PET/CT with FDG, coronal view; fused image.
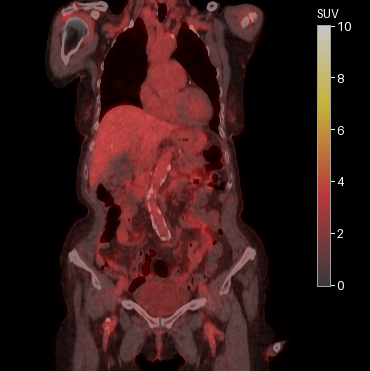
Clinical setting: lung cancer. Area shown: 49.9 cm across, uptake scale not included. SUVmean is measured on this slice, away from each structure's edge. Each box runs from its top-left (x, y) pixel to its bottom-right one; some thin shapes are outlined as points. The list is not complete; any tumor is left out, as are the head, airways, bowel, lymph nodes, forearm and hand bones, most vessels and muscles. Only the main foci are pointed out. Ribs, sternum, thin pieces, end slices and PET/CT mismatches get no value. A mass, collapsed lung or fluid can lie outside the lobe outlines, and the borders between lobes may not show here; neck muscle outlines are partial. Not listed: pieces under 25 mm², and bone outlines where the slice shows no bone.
The plane lies in the front part of the trunk.
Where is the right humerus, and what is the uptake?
At (61, 16) to (87, 64); SUVmean about 0.4.
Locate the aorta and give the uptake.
At (149, 35) to (174, 96) and (147, 188) to (168, 236) and (152, 151) to (170, 187); SUVmean about 2.8.
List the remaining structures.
Gallbladder: (115, 158) to (126, 171); SUVmean about 1.3
Right scapula: (62, 5) to (76, 17) and (90, 9) to (98, 18); SUVmean about 1.7
Stomach: (172, 130) to (205, 157) and (188, 165) to (194, 168); SUVmean about 2.6
Myocardium: outline (193, 86) (206, 93) (212, 107) (211, 117) (204, 126) (190, 126) (183, 122) (175, 112) (172, 104) (177, 97) (177, 93) (182, 88) (192, 88); SUVmean about 1.8
Left iliopsoas: outline (236, 258) (238, 258) (237, 265) (226, 276) (218, 290) (220, 297) (231, 302) (231, 314) (226, 321) (221, 321) (217, 309) (208, 296) (207, 285) (230, 266); SUVmean about 1.1
Right pubic bone: outline (121, 301) (131, 301) (137, 304) (147, 315) (156, 318) (158, 326) (151, 328) (137, 310) (123, 307); SUVmean about 1.4
Pancreas: (183, 156) to (199, 168)
Left external iliac or femoral vein: (198, 287) to (204, 296)
Right iliopsoas: (85, 267) to (115, 317); SUVmean about 1.1
Right ventricle: (160, 102) to (182, 124); SUVmean about 2.7
Portal and splenic vein: (129, 149) to (139, 157)
Left lower lobe: (214, 128) to (217, 131)
Right hip bone: outline (72, 250) (76, 251) (82, 263) (94, 274) (98, 281) (99, 289) (93, 286) (89, 270) (82, 266) (74, 265) (70, 261) (69, 253); SUVmean about 1.1
Inferior vena cava: (140, 172) to (147, 189) and (144, 156) to (149, 168)
Left acetabulum and pubic bone: outline (194, 299) (204, 299) (203, 305) (197, 308) (186, 308) (174, 320) (170, 328) (161, 326) (162, 318) (167, 318) (177, 309); SUVmean about 1.3
Right iliac or femoral artery: (117, 278) to (121, 286)
Left hip bone: outline (246, 248) (251, 248) (254, 251) (252, 259) (248, 259) (232, 274) (226, 293) (219, 294) (224, 281) (241, 259); SUVmean about 1.2
Left upper lobe: outline (183, 23) (187, 25) (188, 30) (195, 33) (203, 42) (207, 57) (215, 69) (219, 108) (217, 127) (213, 129) (210, 127) (214, 115) (211, 98) (207, 91) (195, 82) (174, 55) (174, 51) (177, 48) (178, 33); SUVmean about 0.6
Right lower lobe: outline (112, 102) (121, 103) (115, 104) (114, 106) (110, 106) (106, 112) (101, 116) (100, 119) (101, 105) (111, 104)
Right upper lobe: (101, 18) to (146, 82); SUVmean about 0.5
Right middle lobe: (100, 77) to (143, 106); SUVmean about 0.6
Left clavicle: (207, 2) to (216, 11)
Right external iliac or femoral vein: (116, 285) to (122, 296)
Right clavicle: (76, 2) to (106, 10); SUVmean about 1.0
Left gluteus minimus: (236, 264) to (249, 284)
Left ribs: (190, 26) to (198, 36) and (206, 47) to (208, 55) and (216, 70) to (218, 78) and (219, 88) to (221, 96) and (219, 104) to (223, 113) and (219, 114) to (222, 124) and (219, 128) to (223, 138) and (225, 151) to (228, 163) and (228, 176) to (231, 185)
Liver: (88, 105) to (173, 191); SUVmean about 3.2
Left external iliac or femoral artery: (200, 283) to (205, 287)
Urinary bladder: (133, 281) to (189, 315); peak SUV 2.6 in this picture
Left humerus: (241, 12) to (255, 27)
Main pulmonary artery: (167, 60) to (185, 87); SUVmean about 2.7
Right atrium: (138, 79) to (162, 115); SUVmean about 2.6
Right ribs: (124, 21) to (132, 31) and (112, 40) to (114, 46) and (101, 63) to (103, 71) and (97, 81) to (99, 87) and (97, 97) to (99, 103) and (97, 109) to (99, 115) and (94, 121) to (97, 129) and (89, 142) to (92, 150) and (83, 165) to (86, 177)
Left ventricle: (182, 91) to (207, 122); SUVmean about 2.3
Right femoral artery: (106, 318) to (109, 323)